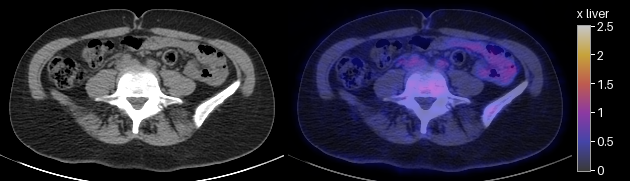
PET/CT with FDG, transverse slice; left: CT; right: fused PET/CT.
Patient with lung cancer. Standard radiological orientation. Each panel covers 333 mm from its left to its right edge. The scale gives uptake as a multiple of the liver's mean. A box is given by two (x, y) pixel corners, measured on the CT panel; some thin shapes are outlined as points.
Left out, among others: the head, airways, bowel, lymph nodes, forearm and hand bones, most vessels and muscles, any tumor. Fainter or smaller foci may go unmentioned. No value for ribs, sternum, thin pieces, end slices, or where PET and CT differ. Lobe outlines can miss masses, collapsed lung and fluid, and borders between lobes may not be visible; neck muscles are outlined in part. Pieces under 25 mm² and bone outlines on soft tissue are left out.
Level of the iliac crests.
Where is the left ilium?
Outline (236, 82) (238, 82) (236, 89) (215, 105) (197, 126) (194, 118) (197, 109).
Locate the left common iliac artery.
At (146, 59)-(156, 68).
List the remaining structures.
Left psoas: (161, 70)-(193, 95); mean uptake 0.3 times the liver's
Left iliac vein: (127, 60)-(138, 65)
Vertebra: outline (133, 70) (145, 70) (155, 78) (162, 94) (181, 101) (166, 105) (158, 102) (158, 110) (142, 118) (136, 132) (133, 131) (133, 120) (124, 106) (96, 100) (114, 94) (120, 79); mean uptake 0.7 times the liver's
Right common iliac artery: (122, 55)-(129, 62)
Right psoas: (86, 70)-(115, 96); mean uptake 0.3 times the liver's
Left deep back muscles: (142, 114)-(190, 145); mean uptake 0.3 times the liver's
Right iliac vein: (117, 62)-(125, 69)
Right deep back muscles: (76, 109)-(131, 142); mean uptake 0.3 times the liver's